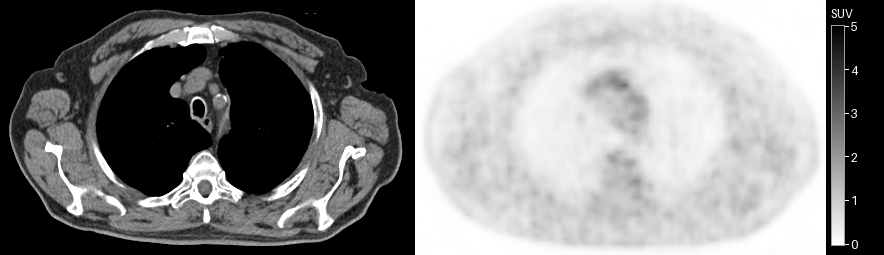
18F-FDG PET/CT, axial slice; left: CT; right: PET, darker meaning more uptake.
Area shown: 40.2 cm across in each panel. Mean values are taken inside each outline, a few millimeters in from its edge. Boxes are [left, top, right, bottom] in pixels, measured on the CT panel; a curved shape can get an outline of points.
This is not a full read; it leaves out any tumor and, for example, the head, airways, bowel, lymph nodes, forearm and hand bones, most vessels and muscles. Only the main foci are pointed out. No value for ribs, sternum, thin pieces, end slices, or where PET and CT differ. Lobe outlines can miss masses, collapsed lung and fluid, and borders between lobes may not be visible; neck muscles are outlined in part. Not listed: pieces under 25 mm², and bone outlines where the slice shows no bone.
The slice passes through the chest.
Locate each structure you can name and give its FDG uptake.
The left lower lobe is at [224, 168, 280, 191]. Left upper lobe [218, 43, 313, 179]: SUVmean about 0.3. Right upper lobe, [98, 45, 211, 195], SUVmean about 0.4. Left deep back muscles [211, 200, 242, 222]: SUVmean about 1.2. The right deep back muscles are at [171, 200, 200, 222], SUVmean about 1.2. The left scapula is at outline 348,146 364,148 365,153 345,163 341,179 325,207 332,220 330,224 319,230 318,212 310,204 298,208 280,225 279,220 287,210 311,197 318,200 331,190 338,179 341,156, SUVmean about 1.0. Right scapula, outline 47,143 62,148 60,166 71,184 82,188 86,185 95,187 115,198 123,212 90,189 83,194 81,214 72,213 68,209 73,201 72,194 60,176 56,156 45,149, SUVmean about 0.8. Sternum: [183, 25, 215, 45]. Vertebrae (parts of two levels), [187, 152, 219, 176] and outline 200,177 196,188 203,199 211,195 214,187 206,177 214,177 217,187 231,192 236,201 215,198 203,202 189,198 174,207 172,203 177,197 188,191 194,180 and [204, 208, 208, 221], SUVmean about 1.4. The right ribs are at [132, 42, 151, 58] and [95, 148, 122, 185] and outline 185,173 189,177 187,188 168,204 141,204 143,200 171,192 182,183. Left ribs at [311, 86, 322, 139] and outline 304,169 302,178 288,193 277,198 267,199 274,193 274,189 290,182 and [219, 172, 241, 198].